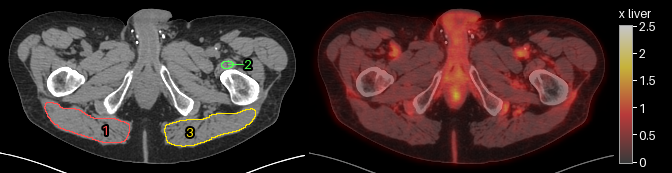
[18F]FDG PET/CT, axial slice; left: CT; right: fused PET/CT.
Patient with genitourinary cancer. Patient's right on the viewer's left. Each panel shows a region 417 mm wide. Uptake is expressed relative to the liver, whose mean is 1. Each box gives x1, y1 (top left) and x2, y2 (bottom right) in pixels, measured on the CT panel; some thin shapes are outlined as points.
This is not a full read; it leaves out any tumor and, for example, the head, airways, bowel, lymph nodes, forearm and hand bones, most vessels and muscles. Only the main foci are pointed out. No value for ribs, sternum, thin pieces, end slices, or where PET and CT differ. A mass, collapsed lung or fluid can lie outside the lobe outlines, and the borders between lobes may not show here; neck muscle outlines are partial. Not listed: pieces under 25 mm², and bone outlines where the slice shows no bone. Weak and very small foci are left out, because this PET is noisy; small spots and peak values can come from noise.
Pelvic level.
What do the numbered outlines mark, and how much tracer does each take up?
1: right gluteus maximus, mean uptake 0.3 times the liver's
2: left iliopsoas
3: left gluteus maximus, mean uptake 0.3 times the liver's
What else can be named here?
Left inferior pubic (ischiopubic) ramus and ischium: outline 161,64 168,70 178,90 193,100 192,109 185,116 175,107 170,91 160,74; mean uptake 0.4 times the liver's
Right inferior pubic (ischiopubic) ramus and ischium: outline 130,69 132,69 132,76 119,106 113,113 107,112 104,107 105,98 124,82; mean uptake 0.3 times the liver's
Left femur: x1=220 y1=69 x2=259 y2=104; mean uptake 0.2 times the liver's
Right femur: x1=47 y1=66 x2=84 y2=96; mean uptake 0.4 times the liver's